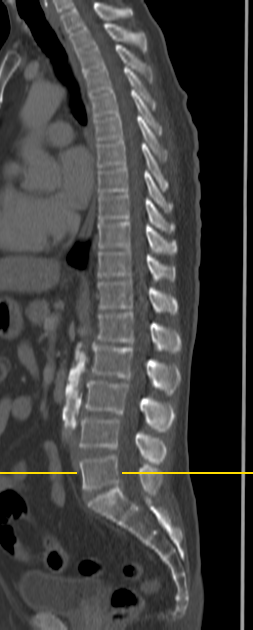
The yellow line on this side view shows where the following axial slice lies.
The slice is at L5.
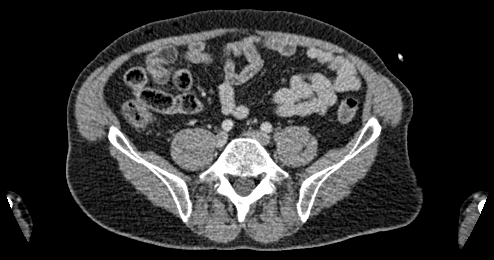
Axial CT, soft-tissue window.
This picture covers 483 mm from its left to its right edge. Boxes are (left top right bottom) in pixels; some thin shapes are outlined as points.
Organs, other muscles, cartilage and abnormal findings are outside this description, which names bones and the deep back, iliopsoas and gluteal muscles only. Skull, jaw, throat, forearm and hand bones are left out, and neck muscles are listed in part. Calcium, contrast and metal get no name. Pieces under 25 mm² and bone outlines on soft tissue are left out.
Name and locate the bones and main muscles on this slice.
Structures:
- L5: outline 237,138 248,138 249,140 254,140 267,152 271,161 287,174 287,176 277,181 267,171 262,171 258,174 234,174 229,173 228,171 222,172 221,176 230,185 234,193 240,197 247,197 250,195 265,178 265,181 270,186 270,191 268,193 262,194 258,199 255,199 248,205 242,221 239,221 239,212 232,200 227,194 220,193 219,191 223,178 217,174 208,181 203,181 200,177 203,172 207,171 219,159 226,146 232,140 236,140
- Left iliac bone: outline 371,117 378,120 381,128 378,136 347,164 325,178 316,189 307,219 303,222 297,211 302,183 315,172 338,163 354,147
- Right iliac bone: outline 111,126 124,135 138,155 181,178 190,200 187,221 180,216 168,186 153,171 109,141
- Left paraspinal muscles: (249 199 294 239)
- Right paraspinal muscles: (194 194 236 239)
- Left gluteus medius: outline 371,145 376,146 376,156 367,173 335,204 317,210 315,199 323,183
- Right gluteus medius: outline 112,148 147,169 165,186 173,200 173,210 158,205 129,181 109,154
- Left psoas muscle: (274 128 314 164)
- Left iliacus muscle: outline 356,134 353,142 333,161 310,173 306,171 309,165 328,152 341,148
- Right psoas muscle: (172 129 214 167)
- Right iliacus muscle: (142 152 174 170)